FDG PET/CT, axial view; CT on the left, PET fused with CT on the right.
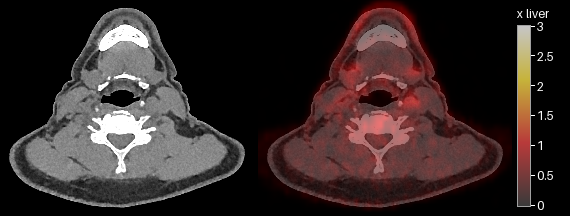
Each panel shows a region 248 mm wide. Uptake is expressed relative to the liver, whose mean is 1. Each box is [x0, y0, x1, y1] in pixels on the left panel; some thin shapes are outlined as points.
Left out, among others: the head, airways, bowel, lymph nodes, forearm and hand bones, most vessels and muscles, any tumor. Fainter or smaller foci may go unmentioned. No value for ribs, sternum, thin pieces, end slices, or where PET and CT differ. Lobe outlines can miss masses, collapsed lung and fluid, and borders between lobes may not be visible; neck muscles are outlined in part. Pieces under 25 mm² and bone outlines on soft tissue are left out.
Level of the lower cervical spine.
On this slice:
- Left deep back muscles (part): [129, 151, 152, 173]; mean uptake 0.3 times the liver's
- Right deep back muscles (part): [84, 151, 109, 171]; mean uptake 0.3 times the liver's
- Cervical vertebra: outline 114,113 129,114 136,122 148,116 145,127 155,128 145,133 150,136 147,144 136,145 125,154 121,172 116,172 119,165 116,154 107,145 91,141 90,136 96,131 87,127 93,126 98,131 100,128 93,119 104,120; mean uptake 0.8 times the liver's